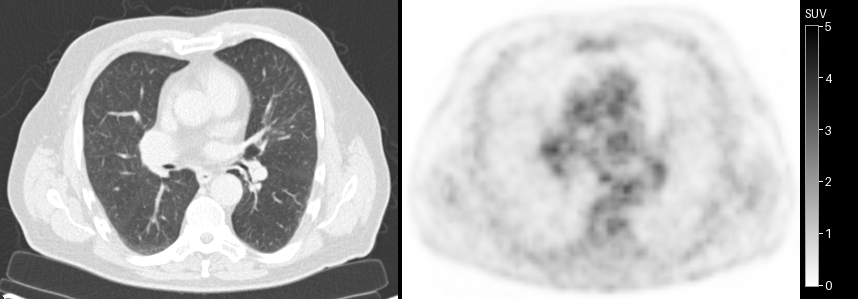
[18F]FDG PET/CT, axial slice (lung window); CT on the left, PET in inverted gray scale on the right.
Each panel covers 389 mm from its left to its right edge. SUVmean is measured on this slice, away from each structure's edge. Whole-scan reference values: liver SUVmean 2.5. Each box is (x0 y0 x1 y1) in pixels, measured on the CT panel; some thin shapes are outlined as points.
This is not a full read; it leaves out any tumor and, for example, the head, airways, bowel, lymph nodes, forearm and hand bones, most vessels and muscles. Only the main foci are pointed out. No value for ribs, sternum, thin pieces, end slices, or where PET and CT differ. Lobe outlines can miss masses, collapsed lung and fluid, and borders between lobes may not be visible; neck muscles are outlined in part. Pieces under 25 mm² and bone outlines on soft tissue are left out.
Chest.
Left lower lobe (231 168 311 252): SUVmean 0.6, well below the liver. Right lower lobe, (115 168 199 254), SUVmean 0.7, well below the liver. Right middle lobe: (135 116 156 150). Left upper lobe (214 38 316 178): SUVmean 0.6, well below the liver. The right upper lobe is at (83 51 188 227), SUVmean 0.5, well below the liver. Aorta (174 90 210 124) and (211 175 242 204): SUVmean 2.3, similar to the liver. The main pulmonary artery is at (200 68 238 117), SUVmean 2.1, below the liver. The pulmonary artery is at (146 147 178 164) and (254 168 265 178), SUVmean 2.2, similar to the liver. Left deep back muscles (211 255 247 275): SUVmean 0.9. Right deep back muscles (168 255 201 274): SUVmean 1.0. Left scapula at outline 354,176 356,178 356,188 352,196 340,204 330,222 320,226 333,215 342,198 346,184. Right scapula: outline 52,189 59,194 70,218 75,223 92,230 92,233 74,224 63,208 55,206 49,201 47,193. Sternum: (175 35 219 54). Vertebrae (parts of two levels), (174 198 241 260) and (202 259 208 275), SUVmean 1.9. The right ribs are at (75 118 81 169) and (83 190 93 209) and (95 218 110 240) and outline 186,226 190,230 190,237 165,263 132,263 132,258 147,258 166,250 183,234. Left ribs at (281 40 295 52) and outline 296,54 307,68 311,80 315,84 319,109 321,110 322,138 317,126 314,93 305,68 and (316 165 324 183) and (306 201 319 220) and (223 226 245 256) and (260 242 299 261).